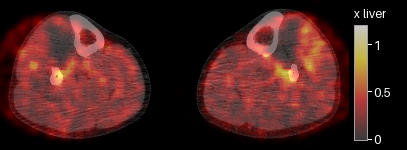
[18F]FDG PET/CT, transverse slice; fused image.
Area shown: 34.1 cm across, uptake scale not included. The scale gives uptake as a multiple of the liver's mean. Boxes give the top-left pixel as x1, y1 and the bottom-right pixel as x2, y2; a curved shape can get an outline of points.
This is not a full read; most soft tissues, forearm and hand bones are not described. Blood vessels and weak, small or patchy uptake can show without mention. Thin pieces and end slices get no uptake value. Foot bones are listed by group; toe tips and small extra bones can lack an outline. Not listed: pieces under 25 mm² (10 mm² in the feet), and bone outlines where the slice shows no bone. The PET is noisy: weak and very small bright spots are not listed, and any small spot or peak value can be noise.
The slice passes through the lower legs.
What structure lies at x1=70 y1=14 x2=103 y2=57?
Right tibia, mean uptake 0.3 times the liver's.
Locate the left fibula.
At x1=289 y1=64 x2=298 y2=81.
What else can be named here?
Left tibia: x1=247 y1=11 x2=282 y2=57; mean uptake 0.3 times the liver's
Right fibula: x1=50 y1=67 x2=62 y2=85